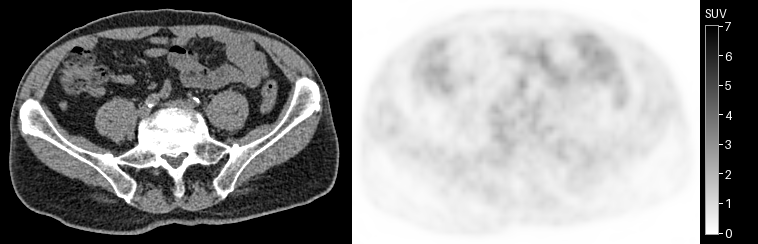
18F-FDG PET/CT, transverse slice; left: CT; right: PET, darker meaning more uptake.
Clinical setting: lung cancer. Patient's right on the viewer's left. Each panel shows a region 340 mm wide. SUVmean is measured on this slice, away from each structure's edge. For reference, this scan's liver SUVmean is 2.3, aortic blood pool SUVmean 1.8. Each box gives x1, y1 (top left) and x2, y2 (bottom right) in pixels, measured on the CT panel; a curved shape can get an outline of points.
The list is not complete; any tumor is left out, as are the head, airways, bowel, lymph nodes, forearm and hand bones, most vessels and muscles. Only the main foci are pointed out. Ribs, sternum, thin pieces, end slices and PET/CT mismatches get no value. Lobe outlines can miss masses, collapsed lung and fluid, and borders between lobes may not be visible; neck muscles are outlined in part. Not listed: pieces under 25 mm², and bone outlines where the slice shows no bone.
The slice passes through the pelvis.
Outlined structures:
Left iliac artery: x1=189 y1=96 x2=202 y2=106
Right iliac artery: x1=146 y1=94 x2=159 y2=107
Left iliac vein: x1=166 y1=99 x2=192 y2=109
Right common iliac vein: x1=138 y1=105 x2=149 y2=116
Left paraspinal muscles: x1=186 y1=176 x2=212 y2=207; mean SUV 0.7
Right paraspinal muscles: x1=137 y1=179 x2=172 y2=210; mean SUV 0.7
Right gluteus maximus: x1=90 y1=194 x2=112 y2=203
Left gluteus medius: outline 312,114 316,117 313,135 296,155 254,180 241,181 244,170 254,160; mean SUV 0.7
Right gluteus medius: outline 29,136 43,140 97,171 108,182 108,187 103,189 53,169 27,146; mean SUV 0.7
Left psoas muscle: x1=207 y1=91 x2=246 y2=129; mean SUV 0.8
Left iliacus muscle: outline 287,99 289,99 285,112 274,129 251,141 243,143 240,141 240,137 247,131 273,120 281,112; mean SUV 0.7
Right psoas muscle: x1=97 y1=99 x2=136 y2=138; mean SUV 0.8
Right iliacus muscle: x1=69 y1=136 x2=100 y2=149
Left iliac bone: outline 301,76 308,77 317,85 319,110 314,110 250,159 236,177 233,190 221,198 213,186 213,179 230,158 232,147 251,144 277,127 292,103 295,84; mean SUV 0.9
Right iliac bone: outline 30,97 39,102 52,126 73,145 92,153 111,154 117,167 136,182 129,203 115,192 96,167 42,136 24,132 20,110; mean SUV 0.9
Sacrum: x1=115 y1=125 x2=231 y2=183; mean SUV 1.3
Vertebra: x1=158 y1=110 x2=188 y2=126